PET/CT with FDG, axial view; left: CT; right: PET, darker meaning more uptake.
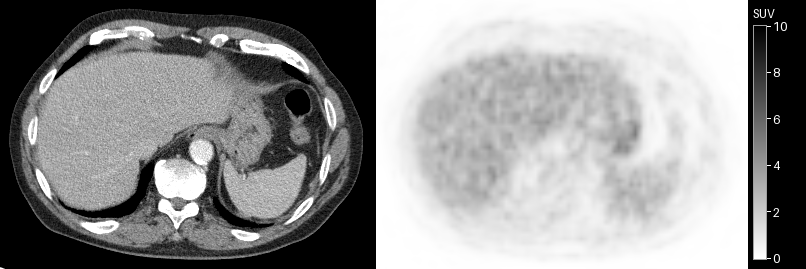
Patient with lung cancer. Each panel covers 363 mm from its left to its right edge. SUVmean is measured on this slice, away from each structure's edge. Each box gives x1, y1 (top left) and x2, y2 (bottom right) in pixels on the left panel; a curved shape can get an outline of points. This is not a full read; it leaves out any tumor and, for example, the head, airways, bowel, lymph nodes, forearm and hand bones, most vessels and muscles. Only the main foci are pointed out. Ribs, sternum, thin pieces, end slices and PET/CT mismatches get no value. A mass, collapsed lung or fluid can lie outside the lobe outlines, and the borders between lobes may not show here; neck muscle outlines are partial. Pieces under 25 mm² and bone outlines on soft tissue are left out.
Lower chest and upper abdomen.
Liver x1=38 y1=53 x2=234 y2=209: SUVmean about 2.9. The left lower lobe is at outline 215,199 233,216 254,222 257,226 242,227 230,223 219,212. Right lower lobe at outline 147,167 152,168 151,175 143,196 131,212 120,216 87,216 73,210 100,211 123,204 138,189 142,171. Right middle lobe: x1=62 y1=47 x2=89 y2=69. Left upper lobe at x1=282 y1=63 x2=305 y2=79. Spleen, x1=224 y1=154 x2=306 y2=216, SUVmean about 2.4, below the liver. Stomach, x1=213 y1=88 x2=271 y2=166, SUVmean about 3.0; within 1 cm of its outline or inside it: peak SUV 5.1 in this picture. Aorta, x1=189 y1=139 x2=214 y2=164, SUVmean about 1.9, below the liver. Inferior vena cava, x1=133 y1=139 x2=157 y2=158, SUVmean about 2.0, below the liver. Left deep back muscles x1=182 y1=219 x2=231 y2=247: SUVmean about 0.8. The right deep back muscles are at x1=121 y1=216 x2=171 y2=243, SUVmean about 1.0. Vertebrae (parts of two levels) at x1=155 y1=160 x2=204 y2=199 and outline 159,204 171,207 175,211 197,208 197,213 185,216 176,227 169,214 158,209 and x1=185 y1=204 x2=197 y2=207. Right ribs at x1=39 y1=70 x2=55 y2=93 and x1=28 y1=119 x2=37 y2=144 and x1=36 y1=170 x2=51 y2=198 and x1=82 y1=220 x2=118 y2=232. The left ribs are at x1=281 y1=47 x2=308 y2=72 and x1=326 y1=99 x2=335 y2=129 and x1=319 y1=156 x2=329 y2=184 and x1=286 y1=197 x2=312 y2=224 and x1=232 y1=230 x2=257 y2=239.